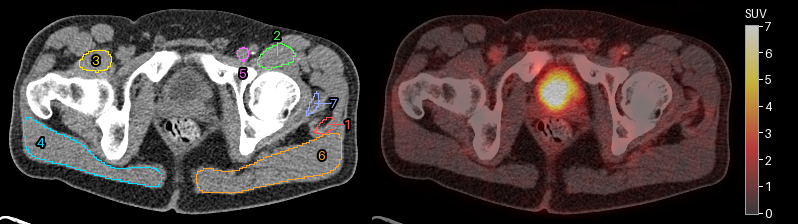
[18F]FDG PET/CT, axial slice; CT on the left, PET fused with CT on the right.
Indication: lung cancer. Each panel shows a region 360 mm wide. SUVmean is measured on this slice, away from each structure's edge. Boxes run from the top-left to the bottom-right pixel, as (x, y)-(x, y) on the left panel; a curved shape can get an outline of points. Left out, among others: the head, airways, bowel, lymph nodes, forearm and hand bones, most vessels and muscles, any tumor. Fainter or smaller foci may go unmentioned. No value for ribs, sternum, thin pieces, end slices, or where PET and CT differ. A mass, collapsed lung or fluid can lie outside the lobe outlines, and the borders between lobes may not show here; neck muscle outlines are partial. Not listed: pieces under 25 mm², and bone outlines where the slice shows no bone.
Pelvis.
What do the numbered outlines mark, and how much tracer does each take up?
1: left gluteus medius
2: left iliopsoas, SUVmean 0.6
3: right iliopsoas, SUVmean 0.7
4: right gluteus maximus, SUVmean 0.5
5: left external iliac or femoral vein
6: left gluteus maximus, SUVmean 0.5
7: left gluteus minimus
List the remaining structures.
Urinary bladder: (163, 64)-(211, 99); peak above SUV 7, the top of the scale
Left external iliac or femoral artery: (249, 43)-(258, 53)
Right femoral artery: (117, 47)-(124, 56)
Right femoral vein: (123, 48)-(133, 56)
Left acetabulum, superior pubic ramus and ischium: outline (190, 53) (208, 53) (226, 66) (254, 69) (257, 75) (243, 90) (243, 106) (249, 115) (275, 119) (282, 126) (258, 141) (252, 152) (241, 154) (241, 118) (235, 92) (231, 86) (212, 80) (201, 64) (189, 57); SUVmean 0.9
Right acetabulum, ischium and pubic bone: outline (161, 50) (174, 52) (177, 58) (157, 81) (150, 80) (142, 71) (130, 79) (125, 151) (119, 158) (109, 160) (101, 147) (103, 133) (98, 118) (109, 110) (119, 112) (123, 108) (127, 79); SUVmean 0.8
Left femur: (249, 71)-(300, 122); SUVmean 0.4
Right femur: (26, 74)-(113, 117); SUVmean 0.5